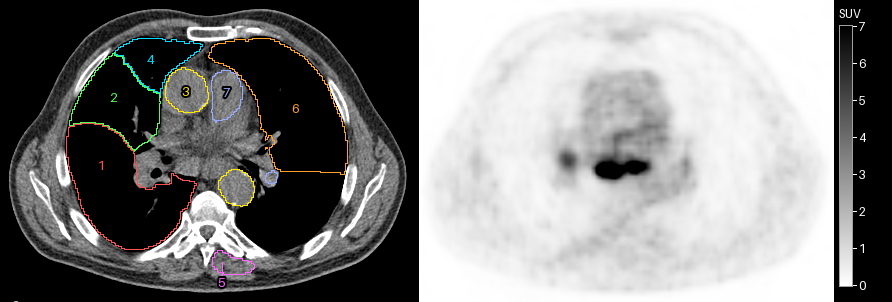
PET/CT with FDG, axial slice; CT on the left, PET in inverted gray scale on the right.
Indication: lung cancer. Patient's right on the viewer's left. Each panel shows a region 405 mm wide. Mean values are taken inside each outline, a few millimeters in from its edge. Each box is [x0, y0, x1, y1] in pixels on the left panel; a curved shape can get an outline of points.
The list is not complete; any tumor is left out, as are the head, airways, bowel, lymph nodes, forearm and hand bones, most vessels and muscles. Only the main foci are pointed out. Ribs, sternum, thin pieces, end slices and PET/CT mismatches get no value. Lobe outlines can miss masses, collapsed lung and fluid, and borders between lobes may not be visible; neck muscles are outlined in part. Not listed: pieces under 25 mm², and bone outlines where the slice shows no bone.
Chest.
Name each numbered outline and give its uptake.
1: lower lobe of the right lung, mean SUV 0.5
2: middle lobe of the right lung, mean SUV 0.5
3: aorta, mean SUV 2.0
4: upper lobe of the right lung, mean SUV 0.4
5: left paraspinal muscles, mean SUV 1.0
6: upper lobe of the left lung, mean SUV 0.3
7: pulmonary artery, mean SUV 2.0
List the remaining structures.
Lower lobe of the left lung: [237, 172, 344, 251]; mean SUV 0.5
Right paraspinal muscles: [161, 250, 200, 272]; mean SUV 0.8
Left scapula: outline 382,166 384,175 380,186 366,201 355,224 342,235 359,209 366,186 379,173
Right scapula: outline 31,173 47,187 52,211 63,224 69,237 62,233 53,213 37,194 30,178
Sternum: [187, 26, 233, 41]
Vertebrae (parts of two levels): [190, 192, 228, 213] and outline 195,223 217,223 243,254 235,256 230,253 220,240 209,242 216,226 202,224 197,231 203,240 195,242 183,256 176,257 173,252 189,237 and [201, 246, 214, 263]
Right ribs: outline 107,49 110,52 100,61 77,94 75,87 81,76 95,59 and [57, 153, 70, 186] and [71, 210, 97, 245] and outline 184,214 189,219 190,227 179,243 164,256 141,259 141,255 162,244 179,228
Left ribs: outline 329,80 334,84 344,101 348,122 343,120 335,103 334,96 329,88 and [342, 166, 356, 205] and outline 230,216 233,217 236,228 267,253 267,258 249,257 226,232 224,223 and [300, 232, 330, 259]
Increased uptake in the chest, near the midline, next to the lower lobe of the right lung and the aorta covers [173, 155, 232, 181] (peak above the display maximum of SUV 7). Focal uptake in the chest, right of the midline, at [140, 150, 157, 171]: SUV up to 5.2 here. There is a focus of increased uptake in the chest, left of the midline (SUV up to 3.6 here), at [236, 123, 242, 129]. A focus of increased uptake lies in the chest, left of the midline, at [238, 136, 246, 141]; SUV up to 3.5 here.